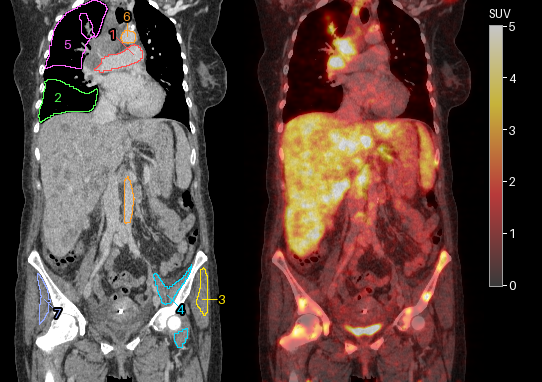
[18F]FDG PET/CT, coronal slice; left: CT; right: fused PET/CT.
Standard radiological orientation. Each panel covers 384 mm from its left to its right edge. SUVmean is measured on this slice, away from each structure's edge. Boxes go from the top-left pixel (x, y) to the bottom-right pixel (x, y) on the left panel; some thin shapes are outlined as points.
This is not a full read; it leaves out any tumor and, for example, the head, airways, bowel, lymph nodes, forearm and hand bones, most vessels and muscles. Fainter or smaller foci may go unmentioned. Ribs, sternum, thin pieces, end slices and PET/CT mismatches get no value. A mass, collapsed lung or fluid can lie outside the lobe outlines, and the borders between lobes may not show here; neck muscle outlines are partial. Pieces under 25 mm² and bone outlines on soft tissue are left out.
The plane lies in the middle of the trunk.
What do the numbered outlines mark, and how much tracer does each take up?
1: pulmonary artery, SUVmean 1.2, well below the liver
2: right lower lobe, SUVmean 0.5, well below the liver
3: left gluteus medius, SUVmean 0.7
4: left iliopsoas, SUVmean 0.9
5: right upper lobe, SUVmean 0.5, well below the liver
6: aorta, SUVmean 1.6, below the liver
7: right gluteus minimus, SUVmean 0.6
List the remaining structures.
Urinary bladder: (94, 310) to (143, 332); peak above SUV 5, the top of the scale
Right kidney: (83, 217) to (88, 228)
Liver: (38, 112) to (159, 256); SUVmean 3.2
Left lower lobe: outline (166, 110) (177, 110) (187, 113) (189, 130) (184, 123) (177, 119) (155, 117)
Right middle lobe: (44, 66) to (96, 92); SUVmean 0.5, well below the liver
Left upper lobe: (134, 0) to (187, 112); SUVmean 0.4, well below the liver
Pancreas: (147, 165) to (159, 193); SUVmean 1.6, below the liver
Spleen: (174, 123) to (190, 188); SUVmean 2.9, similar to the liver
Stomach: (147, 123) to (173, 195); SUVmean 2.1, below the liver
Myocardium: outline (148, 80) (156, 82) (162, 88) (164, 94) (162, 106) (157, 113) (149, 117) (134, 115) (127, 108) (129, 103) (134, 108) (144, 111) (151, 109) (157, 102) (155, 90) (144, 83); SUVmean 0.8, well below the liver
Left atrium: (103, 71) to (142, 102); SUVmean 1.2, well below the liver
Right atrium: (101, 95) to (114, 106)
Left ventricle: (130, 84) to (156, 110); SUVmean 1.2, well below the liver
Left iliac artery: (127, 223) to (138, 255) and (152, 284) to (156, 292)
Right iliac artery: outline (107, 247) (109, 247) (109, 252) (107, 253) (101, 265) (91, 277) (94, 266) (100, 259) (104, 249)
Left common iliac vein: (113, 226) to (128, 245)
Left external iliac vein: (153, 294) to (159, 305)
Right common iliac vein: (100, 229) to (114, 250); SUVmean 0.8, well below the liver
Right iliac vein: (83, 282) to (90, 298)
Inferior vena cava: (103, 174) to (119, 229) and (93, 99) to (115, 124); SUVmean 1.8, below the liver
Portal and splenic vein: (143, 165) to (149, 182) and (84, 168) to (102, 180)
Right gluteus medius: (24, 268) to (36, 332); SUVmean 0.6
Left gluteus minimus: (188, 274) to (199, 317); SUVmean 0.7
Right iliopsoas: outline (93, 243) (95, 247) (93, 248) (91, 270) (78, 297) (74, 302) (70, 302) (51, 280) (47, 271) (73, 283) (80, 263) and (54, 349) to (61, 363); SUVmean 0.9
Left ilium and acetabulum: outline (199, 251) (205, 254) (207, 258) (193, 274) (188, 294) (181, 307) (167, 316) (165, 326) (157, 330) (149, 325) (150, 320) (161, 308) (172, 305) (188, 278); SUVmean 2.4
Left pubic bone: (126, 337) to (138, 349)
Right ilium and acetabulum: outline (32, 251) (36, 251) (38, 254) (43, 270) (57, 289) (81, 314) (85, 323) (82, 334) (79, 333) (78, 322) (70, 317) (57, 317) (53, 312) (54, 306) (48, 286) (39, 271) (28, 261); SUVmean 1.9
Right pubic bone: (101, 343) to (111, 353)
Left femur: (167, 314) to (180, 330)
Right femur: (36, 314) to (77, 352) and (44, 369) to (53, 381); SUVmean 2.1
Right ribs: (72, 0) to (82, 7) and (55, 15) to (61, 20) and (48, 30) to (52, 40) and (44, 50) to (48, 57) and (39, 65) to (43, 73) and (39, 84) to (43, 91) and (35, 99) to (40, 107) and (34, 122) to (38, 132) and (35, 148) to (38, 158)
Left ribs: (149, 1) to (157, 7) and (169, 18) to (175, 22) and (176, 33) to (180, 42) and (181, 53) to (185, 57) and (183, 64) to (187, 72) and (183, 81) to (187, 90) and (186, 98) to (190, 106) and (189, 121) to (194, 132) and (190, 148) to (194, 163)
On PET there is increased uptake at (108, 325) to (134, 333), in or next to the urinary bladder (peak above SUV 5, the top of the scale).
Focal uptake in the chest, near the midline, next to the right upper lobe, at (91, 40) to (109, 53): peak above SUV 5, the top of the scale. A focus of increased uptake lies in the chest, right of the midline, next to the pulmonary artery, at (85, 57) to (98, 66); peak above SUV 5, the top of the scale.
There is increased uptake at (88, 182) to (101, 197), (94, 139) to (110, 149), (117, 136) to (125, 146), (115, 176) to (120, 180), (68, 233) to (73, 237) and (80, 197) to (84, 200) (highest among them: peak above SUV 5, the top of the scale).